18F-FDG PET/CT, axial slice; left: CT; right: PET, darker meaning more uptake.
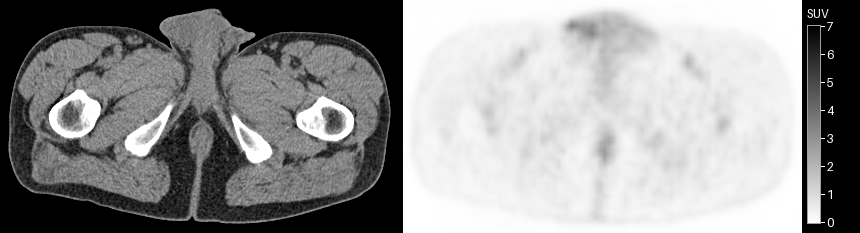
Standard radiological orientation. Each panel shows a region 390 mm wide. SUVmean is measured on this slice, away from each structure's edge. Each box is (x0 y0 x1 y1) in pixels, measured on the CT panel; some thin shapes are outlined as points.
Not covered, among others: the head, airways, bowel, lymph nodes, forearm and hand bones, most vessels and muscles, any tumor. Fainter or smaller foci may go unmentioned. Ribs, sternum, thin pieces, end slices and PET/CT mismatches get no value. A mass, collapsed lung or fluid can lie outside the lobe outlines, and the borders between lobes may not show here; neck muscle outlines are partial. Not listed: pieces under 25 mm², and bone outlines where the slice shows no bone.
Pelvic level.
The left gluteus maximus is at (229 153 355 204), SUVmean 0.5. The right gluteus maximus is at (38 145 168 198), SUVmean 0.5. The right iliopsoas is at (79 74 97 89). Left inferior pubic (ischiopubic) ramus and ischium, (232 114 271 163), SUVmean 1.0. Right inferior pubic (ischiopubic) ramus and ischium outline 170,104 168,118 148,152 136,155 127,149 127,136 154,121: SUVmean 0.9. The left femur is at (297 97 353 140), SUVmean 0.7. Right femur (49 89 100 138): SUVmean 0.7.